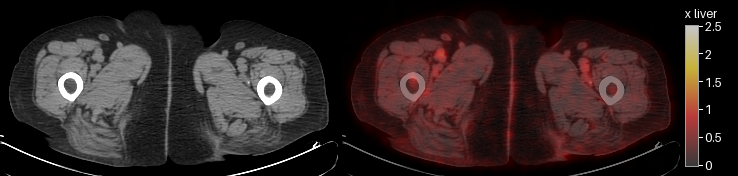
[18F]FDG PET/CT, axial slice; CT on the left, PET fused with CT on the right.
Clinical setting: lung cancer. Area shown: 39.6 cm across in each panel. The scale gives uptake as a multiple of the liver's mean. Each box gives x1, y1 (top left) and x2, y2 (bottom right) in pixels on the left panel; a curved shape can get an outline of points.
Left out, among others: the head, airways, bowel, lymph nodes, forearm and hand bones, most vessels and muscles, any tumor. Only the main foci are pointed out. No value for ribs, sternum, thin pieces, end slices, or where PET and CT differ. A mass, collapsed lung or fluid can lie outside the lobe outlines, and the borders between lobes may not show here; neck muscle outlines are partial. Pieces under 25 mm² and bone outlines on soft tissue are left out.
Upper thighs.
Outlined structures:
Left gluteus maximus: x1=256 y1=129 x2=266 y2=137
Right gluteus maximus: x1=68 y1=118 x2=114 y2=152; about 0.3 x liver
Left femur: x1=257 y1=76 x2=281 y2=104; about 0.3 x liver
Right femur: x1=58 y1=72 x2=82 y2=100; about 0.4 x liver